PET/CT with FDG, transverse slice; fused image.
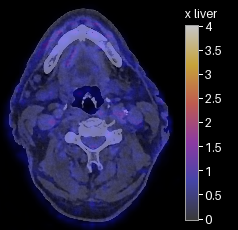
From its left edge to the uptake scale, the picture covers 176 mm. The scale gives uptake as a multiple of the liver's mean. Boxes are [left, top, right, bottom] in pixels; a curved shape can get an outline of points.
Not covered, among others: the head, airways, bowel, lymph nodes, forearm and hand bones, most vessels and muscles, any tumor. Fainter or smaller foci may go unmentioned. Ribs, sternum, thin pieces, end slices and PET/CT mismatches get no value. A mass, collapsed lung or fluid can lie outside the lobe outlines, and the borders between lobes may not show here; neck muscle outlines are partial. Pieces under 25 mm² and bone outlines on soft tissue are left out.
Level of the middle cervical spine.
| Structure | Location |
|---|---|
| cervical vertebrae (parts of two levels) | [83, 118, 102, 125] and outline 103,120 106,124 114,121 106,128 109,132 122,129 122,140 104,147 99,152 102,168 92,162 89,171 86,152 76,143 67,142 66,134 77,134 80,123 86,128 96,128 |